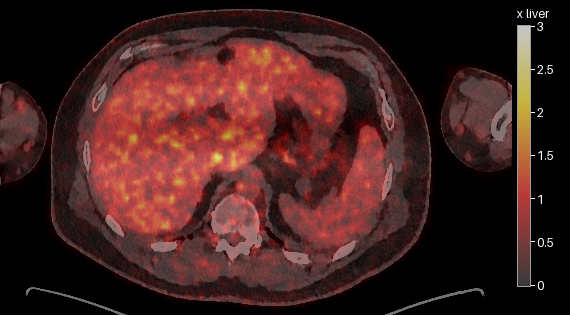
18F-FDG PET/CT, axial slice; fused image.
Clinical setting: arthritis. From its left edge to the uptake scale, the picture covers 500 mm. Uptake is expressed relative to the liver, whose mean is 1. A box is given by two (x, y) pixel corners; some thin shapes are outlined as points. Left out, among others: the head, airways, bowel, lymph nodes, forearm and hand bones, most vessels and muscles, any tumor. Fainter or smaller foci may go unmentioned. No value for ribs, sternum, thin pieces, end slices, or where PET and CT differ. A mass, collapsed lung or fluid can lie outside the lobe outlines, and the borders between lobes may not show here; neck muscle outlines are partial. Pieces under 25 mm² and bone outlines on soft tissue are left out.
Abdomen.
[{"structure": "liver", "location": "(92, 36)-(311, 234) and (195, 47)-(217, 54)", "uptake": "mean uptake on this slice 1.0 times the whole liver's mean"}, {"structure": "pancreas", "location": "(284, 138)-(303, 155)"}, {"structure": "spleen", "location": "(279, 124)-(384, 246)", "uptake": "mean uptake 0.8 times the liver's"}, {"structure": "stomach", "location": "(275, 67)-(346, 151) and (299, 179)-(309, 191)", "uptake": "mean uptake 0.8 times the liver's"}, {"structure": "aorta", "location": "(236, 170)-(261, 195)", "uptake": "mean uptake 0.7 times the liver's"}, {"structure": "inferior vena cava", "location": "(206, 152)-(235, 171)", "uptake": "mean uptake 1.4 times the liver's"}, {"structure": "left deep back muscles", "location": "(237, 254)-(305, 287)", "uptake": "mean uptake 0.3 times the liver's"}, {"structure": "right deep back muscles", "location": "(151, 245)-(227, 279)", "uptake": "mean uptake 0.4 times the liver's"}, {"structure": "left humerus", "location": "(491, 96)-(511, 140)", "uptake": "mean uptake 0.1 times the liver's"}, {"structure": "vertebra", "location": "(210, 195)-(258, 238) and (215, 241)-(248, 260)", "uptake": "mean uptake 0.5 times the liver's"}, {"structure": "right ribs", "location": "(92, 82)-(106, 110) and (83, 140)-(90, 169) and (106, 214)-(123, 235) and (151, 242)-(176, 250)"}, {"structure": "left ribs", "location": "(378, 90)-(393, 129) and (383, 163)-(391, 198) and (334, 240)-(354, 259) and (283, 252)-(310, 263)"}]